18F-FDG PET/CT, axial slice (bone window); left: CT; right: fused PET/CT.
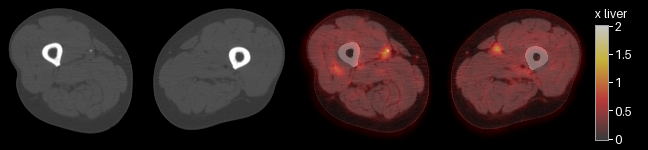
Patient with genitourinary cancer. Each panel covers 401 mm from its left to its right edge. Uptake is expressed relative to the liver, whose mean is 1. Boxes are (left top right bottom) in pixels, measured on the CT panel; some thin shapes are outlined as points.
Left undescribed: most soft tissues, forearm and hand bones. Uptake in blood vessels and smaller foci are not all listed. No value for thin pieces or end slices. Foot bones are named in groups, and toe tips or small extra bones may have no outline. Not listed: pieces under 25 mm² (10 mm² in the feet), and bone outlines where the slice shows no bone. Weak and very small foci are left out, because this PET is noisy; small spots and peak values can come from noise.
Thighs.
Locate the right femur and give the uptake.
At (41 41 62 66); about 0.2 x liver.
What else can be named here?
Left femur: (228 46 250 69); about 0.2 x liver